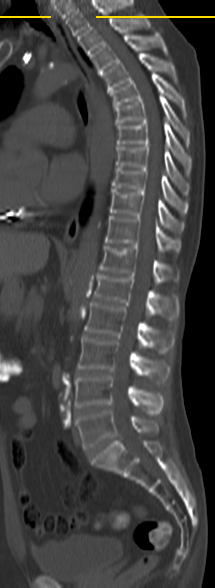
Sagittal CT along the spine; the yellow line, broken over the vertebra, marks the level of the next picture.
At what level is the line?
Level: T1.
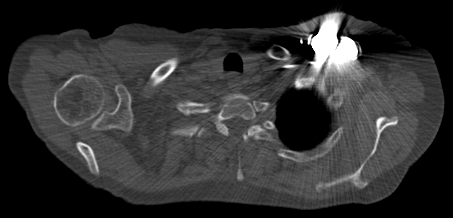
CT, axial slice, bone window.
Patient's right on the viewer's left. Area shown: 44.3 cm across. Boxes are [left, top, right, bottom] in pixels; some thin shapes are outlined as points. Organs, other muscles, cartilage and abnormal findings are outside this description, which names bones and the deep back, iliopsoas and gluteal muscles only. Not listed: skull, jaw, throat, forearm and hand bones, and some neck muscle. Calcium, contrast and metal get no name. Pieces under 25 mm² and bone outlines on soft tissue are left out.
Part of C7 at [223, 92, 248, 101]. T1 vertebra at [209, 102, 255, 134]. Part of T2: [244, 125, 274, 141] and [198, 128, 209, 136] and [238, 169, 242, 179]. Left 1st rib at [295, 65, 314, 87] and [254, 102, 269, 110]. Left 2nd rib: [327, 91, 343, 108] and [263, 120, 274, 129]. Left 3rd rib at outline 338,128 342,128 339,138 322,156 308,161 295,161 278,153 279,150 286,149 314,154 323,148 324,143. Right 1st rib: [178, 102, 211, 114]. Right 2nd rib at [173, 125, 199, 136]. Left clavicle: [269, 49, 290, 59]. Right clavicle at [149, 58, 178, 90]. Right humerus: [53, 74, 104, 126]. The left scapula is at outline 391,112 398,121 381,132 376,149 362,171 366,184 357,187 342,182 319,187 320,181 359,167 374,143 375,119 381,113 387,115. Right scapula: [90, 86, 132, 130] and [75, 141, 98, 173]. Left deep back muscles: [244, 142, 275, 178]. Right deep back muscles: [198, 135, 232, 170].